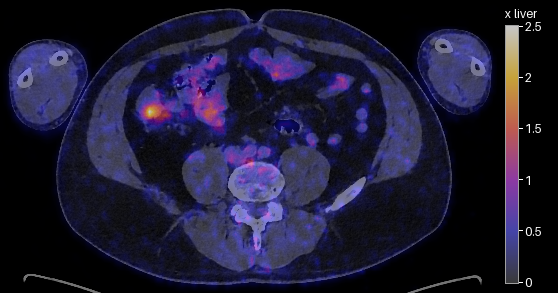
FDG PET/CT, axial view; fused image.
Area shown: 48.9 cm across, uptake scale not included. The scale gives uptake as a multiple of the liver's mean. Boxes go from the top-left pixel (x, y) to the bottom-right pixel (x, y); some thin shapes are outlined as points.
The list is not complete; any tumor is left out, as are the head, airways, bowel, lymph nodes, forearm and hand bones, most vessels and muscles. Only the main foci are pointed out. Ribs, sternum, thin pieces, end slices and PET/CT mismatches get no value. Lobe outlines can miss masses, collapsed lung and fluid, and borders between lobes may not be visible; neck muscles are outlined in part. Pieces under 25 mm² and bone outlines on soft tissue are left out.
Level of the iliac crests.
On this slice:
- Left common iliac artery: (258, 146) to (269, 157)
- Right common iliac artery: (244, 144) to (255, 156)
- Left paraspinal muscles: (266, 214) to (325, 265); about 0.2 x liver
- Right paraspinal muscles: (187, 217) to (251, 266); about 0.2 x liver
- Left psoas muscle: (281, 147) to (325, 200); about 0.2 x liver
- Right psoas muscle: (186, 149) to (226, 203); about 0.2 x liver
- Left iliac bone: outline (366, 174) (367, 181) (355, 198) (333, 213) (324, 216) (319, 213) (337, 195); about 0.3 x liver
- Vertebrae (parts of two levels): (227, 162) to (284, 201) and (270, 203) to (284, 214) and (230, 205) to (242, 216) and outline (242, 209) (253, 220) (262, 219) (270, 209) (275, 209) (281, 215) (279, 221) (268, 221) (259, 231) (259, 248) (254, 245) (253, 229) (247, 224) (234, 221) (234, 215); about 0.5 x liver